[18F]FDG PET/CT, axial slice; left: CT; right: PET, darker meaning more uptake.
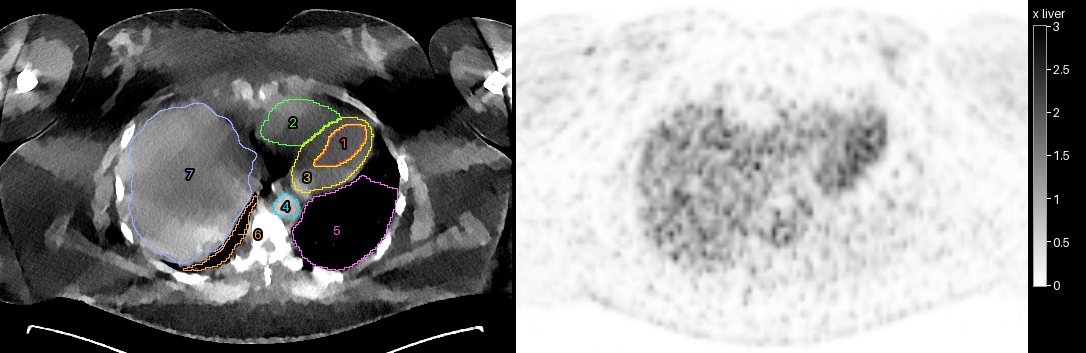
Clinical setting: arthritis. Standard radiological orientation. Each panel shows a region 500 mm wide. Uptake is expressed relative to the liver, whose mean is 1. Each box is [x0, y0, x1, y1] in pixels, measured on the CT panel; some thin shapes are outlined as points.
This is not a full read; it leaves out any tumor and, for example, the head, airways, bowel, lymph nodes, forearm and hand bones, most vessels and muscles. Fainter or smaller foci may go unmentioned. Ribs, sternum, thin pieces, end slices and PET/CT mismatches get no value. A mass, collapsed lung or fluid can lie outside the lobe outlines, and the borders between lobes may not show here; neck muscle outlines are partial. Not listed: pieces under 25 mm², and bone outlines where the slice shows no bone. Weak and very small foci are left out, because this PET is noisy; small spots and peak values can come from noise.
Lower chest and upper abdomen.
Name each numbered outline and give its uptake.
1: left ventricle, mean uptake 1.6 times the liver's
2: right ventricle, mean uptake 0.8 times the liver's
3: myocardium, mean uptake 1.1 times the liver's
4: aorta, mean uptake 1.1 times the liver's
5: left lower lobe, mean uptake 0.4 times the liver's
6: right lower lobe
7: liver, mean uptake on this slice 1.0 times the whole liver's mean
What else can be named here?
Left upper lobe: [364, 144, 398, 187]
Inferior vena cava: [253, 165, 264, 183]
Left deep back muscles: [272, 265, 317, 295]; mean uptake 0.3 times the liver's
Right deep back muscles: [206, 265, 262, 298]; mean uptake 0.3 times the liver's
Left humerus: [484, 70, 506, 93]; mean uptake 0.3 times the liver's
Right humerus: [17, 69, 36, 92]; mean uptake 0.4 times the liver's
Vertebrae (parts of two levels): [235, 213, 297, 272] and [265, 268, 269, 284]; mean uptake 1.1 times the liver's
Right ribs: [121, 123, 134, 145] and [115, 177, 122, 199] and [121, 223, 133, 242] and [232, 256, 241, 265] and [172, 271, 207, 284]
Left ribs: [341, 93, 377, 121] and [397, 156, 407, 178] and [395, 194, 405, 213] and [375, 234, 390, 258] and [293, 256, 302, 266] and [314, 267, 342, 281]